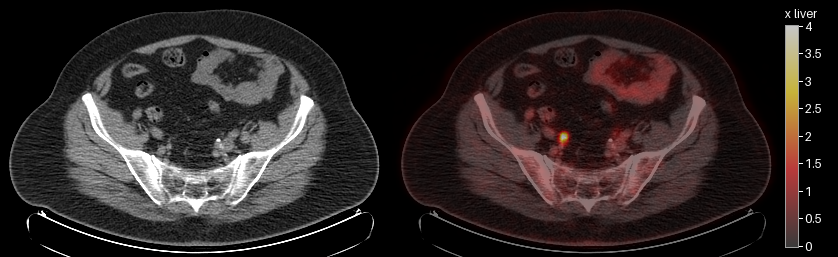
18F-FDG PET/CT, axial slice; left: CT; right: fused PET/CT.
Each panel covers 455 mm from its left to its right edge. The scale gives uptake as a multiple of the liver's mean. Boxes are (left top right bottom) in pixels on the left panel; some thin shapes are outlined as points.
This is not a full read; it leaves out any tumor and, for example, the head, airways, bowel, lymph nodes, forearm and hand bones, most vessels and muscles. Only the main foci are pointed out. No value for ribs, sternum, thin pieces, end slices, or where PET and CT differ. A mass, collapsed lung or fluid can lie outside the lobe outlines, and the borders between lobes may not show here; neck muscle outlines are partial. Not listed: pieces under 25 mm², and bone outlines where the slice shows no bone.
The slice passes through the pelvis.
Structures:
Left iliac artery: (229 130 237 137)
Right iliac artery: (133 110 140 118)
Left iliac vein: (222 136 233 151)
Right iliac vein: (152 129 161 138)
Left deep back muscles: (203 202 223 216); mean uptake 0.2 times the liver's
Right deep back muscles: (168 201 191 216); mean uptake 0.2 times the liver's
Left gluteus maximus: (235 175 306 217); mean uptake 0.2 times the liver's
Right gluteus maximus: (70 168 158 218); mean uptake 0.3 times the liver's
Left gluteus medius: outline 317,116 323,121 323,140 315,161 270,181 262,180 263,174 272,163 305,139 313,119; mean uptake 0.2 times the liver's
Right gluteus medius: outline 69,114 76,117 91,144 127,169 127,179 79,165 69,158 65,147 64,126; mean uptake 0.2 times the liver's
Left gluteus minimus: (287 130 304 148)
Right gluteus minimus: outline 80,107 84,109 93,130 112,148 113,152 100,147 85,134 78,114
Left iliopsoas: (241 98 299 150); mean uptake 0.2 times the liver's
Right iliopsoas: (99 104 146 148); mean uptake 0.2 times the liver's
Left ilium: outline 302,96 309,98 312,105 300,131 272,155 245,196 231,205 228,202 230,190 240,166 240,157 247,153 268,150 282,141 296,122; mean uptake 0.5 times the liver's
Right ilium: outline 86,94 91,96 103,126 114,139 129,149 141,151 150,157 161,191 159,204 143,189 122,155 93,128 82,99; mean uptake 0.6 times the liver's
Sacrum: (153 159 239 211); mean uptake 0.4 times the liver's
Further areas of uptake in the abdomen or pelvis: (167 132 175 142); peak above 4 times the liver's mean, the top of the scale.